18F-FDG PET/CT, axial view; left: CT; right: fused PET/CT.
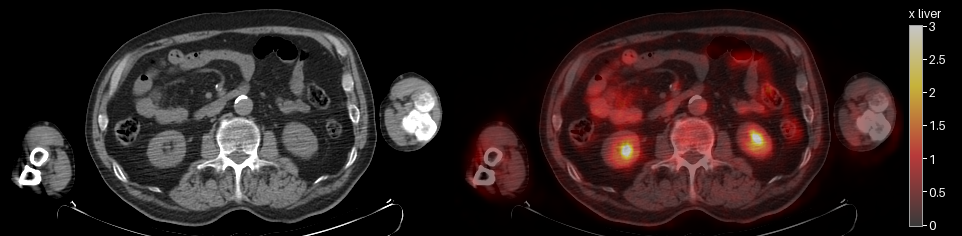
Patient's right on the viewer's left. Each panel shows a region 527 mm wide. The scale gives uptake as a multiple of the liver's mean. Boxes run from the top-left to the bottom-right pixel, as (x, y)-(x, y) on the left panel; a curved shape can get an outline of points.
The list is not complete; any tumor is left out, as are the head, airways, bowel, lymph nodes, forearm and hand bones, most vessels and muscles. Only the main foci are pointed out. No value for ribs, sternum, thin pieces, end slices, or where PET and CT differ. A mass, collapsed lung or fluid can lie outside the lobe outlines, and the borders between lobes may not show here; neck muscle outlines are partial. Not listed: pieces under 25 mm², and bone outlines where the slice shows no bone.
Abdomen.
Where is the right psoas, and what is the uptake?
At (202, 132)-(214, 157); mean uptake 0.4 times the liver's.
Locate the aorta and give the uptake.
At (234, 96)-(252, 115); mean uptake 0.7 times the liver's.
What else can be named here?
Left deep back muscles: (244, 168)-(300, 205); mean uptake 0.3 times the liver's
Right ribs: (113, 163)-(123, 179) and (149, 188)-(159, 191)
Left psoas: (261, 132)-(277, 157); mean uptake 0.4 times the liver's
Left ribs: (347, 149)-(356, 166) and (315, 177)-(325, 182)
Left kidney: (282, 122)-(317, 158); mean uptake 1.5 times the liver's
Inferior vena cava: (209, 109)-(220, 116)
Right kidney: (147, 130)-(185, 167); mean uptake 1.2 times the liver's
Vertebra: outline (236, 118) (245, 119) (256, 126) (259, 141) (255, 154) (259, 160) (269, 163) (256, 169) (246, 165) (240, 170) (239, 195) (236, 193) (236, 172) (232, 166) (228, 165) (222, 170) (210, 165) (198, 168) (219, 155) (218, 130) (222, 122); mean uptake 0.9 times the liver's
Right deep back muscles: (175, 171)-(234, 208); mean uptake 0.3 times the liver's
Increased uptake in or close to the left kidney lies at (297, 132)-(308, 145); peak above 3 times the liver's mean, the top of the scale. Increased uptake in or close to the right kidney lies at (167, 143)-(177, 158); peak above 3 times the liver's mean, the top of the scale.